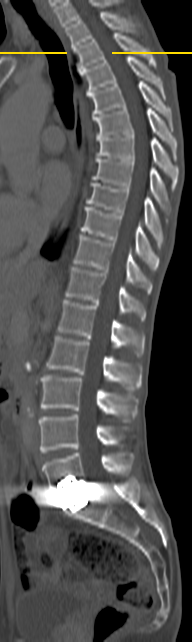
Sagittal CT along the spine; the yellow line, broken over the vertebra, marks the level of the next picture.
The slice is at T3.
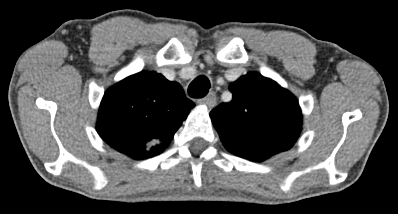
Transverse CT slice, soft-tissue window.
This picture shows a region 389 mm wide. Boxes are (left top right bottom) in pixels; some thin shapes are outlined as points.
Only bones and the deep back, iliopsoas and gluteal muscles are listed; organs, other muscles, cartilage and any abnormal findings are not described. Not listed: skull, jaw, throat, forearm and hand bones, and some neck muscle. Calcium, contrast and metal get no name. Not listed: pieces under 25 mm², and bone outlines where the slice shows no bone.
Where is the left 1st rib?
At (261 68 286 87).
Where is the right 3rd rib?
At (87 128 103 150).
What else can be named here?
Right 2nd rib: (90 83 103 107)
T3 vertebra: (181 106 212 141) and (192 162 201 185) and (205 154 214 158)
Part of T4: (215 160 231 170) and (161 159 178 168) and (201 148 215 156) and (179 146 189 156)
Left deep back muscles: (202 165 231 184)
Left 2nd rib: (299 96 312 113)
Left clavicle: (217 38 248 62)
Right clavicle: (155 38 190 65)
Left 3rd rib: (299 131 312 151)
Right deep back muscles: (161 162 191 184)
Left scapula: outline 356,109 361,116 347,126 334,157 336,169 346,174 344,179 332,183 328,171 318,167 295,177 284,188 290,173 316,165 331,153 343,134 343,114
Left 4th rib: (224 155 267 172)
Right 1st rib: (115 60 143 81)
Right scapula: outline 38,98 55,103 53,126 63,146 75,157 101,170 104,181 98,186 93,173 72,160 65,161 56,174 45,167 45,163 58,157 59,147 51,129 50,114 37,105
Right 4th rib: (141 135 179 168)